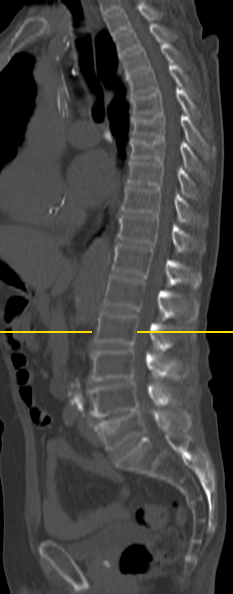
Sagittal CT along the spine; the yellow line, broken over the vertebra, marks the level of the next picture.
The slice is at L2.
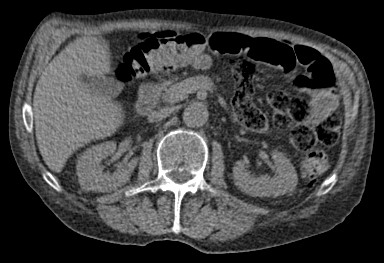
CT, axial slice, soft-tissue window.
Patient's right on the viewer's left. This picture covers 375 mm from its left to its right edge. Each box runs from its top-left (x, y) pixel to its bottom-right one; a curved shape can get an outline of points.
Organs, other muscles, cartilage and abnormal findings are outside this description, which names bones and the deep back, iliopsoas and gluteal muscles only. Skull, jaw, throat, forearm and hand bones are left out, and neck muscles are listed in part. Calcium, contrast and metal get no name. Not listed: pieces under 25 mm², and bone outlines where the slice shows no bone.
Structures:
- L2 vertebra: outline (179, 129) (196, 132) (204, 140) (207, 159) (201, 176) (210, 190) (197, 187) (195, 192) (188, 190) (184, 193) (179, 202) (178, 232) (174, 232) (176, 194) (172, 190) (159, 187) (153, 192) (146, 188) (132, 195) (126, 195) (126, 191) (139, 188) (159, 176) (157, 148) (160, 140)
- Left 11th rib: (320, 174) to (336, 193)
- Right 10th rib: (23, 103) to (32, 130)
- Right 11th rib: (43, 171) to (59, 190)
- Left deep back muscles: (183, 196) to (249, 238)
- Right deep back muscles: (102, 196) to (172, 232)
- Left psoas: (211, 145) to (222, 184)
- Right psoas: (139, 145) to (150, 176)